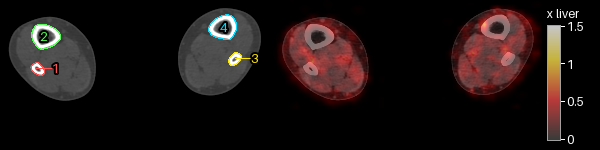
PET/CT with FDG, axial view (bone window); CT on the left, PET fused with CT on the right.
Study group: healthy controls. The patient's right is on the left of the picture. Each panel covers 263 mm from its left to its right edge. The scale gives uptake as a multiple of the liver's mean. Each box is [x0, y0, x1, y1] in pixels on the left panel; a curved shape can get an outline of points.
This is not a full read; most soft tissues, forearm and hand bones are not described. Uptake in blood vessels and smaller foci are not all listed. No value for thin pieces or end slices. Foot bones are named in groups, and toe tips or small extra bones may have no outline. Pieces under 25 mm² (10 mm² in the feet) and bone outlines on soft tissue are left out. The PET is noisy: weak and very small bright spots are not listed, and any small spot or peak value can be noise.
Lower legs.
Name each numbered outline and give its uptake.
1: right fibula
2: right tibia, mean uptake 0.1 times the liver's
3: left fibula
4: left tibia, mean uptake 0.1 times the liver's